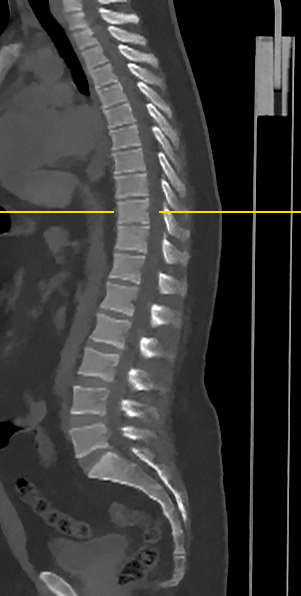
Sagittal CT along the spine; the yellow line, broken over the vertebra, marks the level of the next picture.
The slice is at T10.
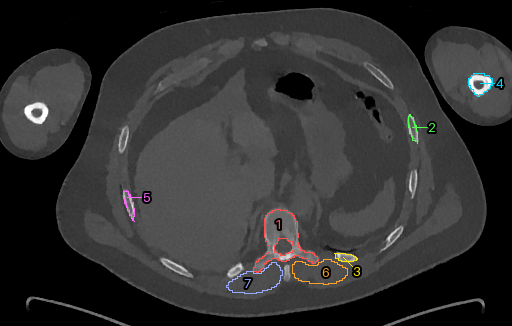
Transverse CT slice, bone window.
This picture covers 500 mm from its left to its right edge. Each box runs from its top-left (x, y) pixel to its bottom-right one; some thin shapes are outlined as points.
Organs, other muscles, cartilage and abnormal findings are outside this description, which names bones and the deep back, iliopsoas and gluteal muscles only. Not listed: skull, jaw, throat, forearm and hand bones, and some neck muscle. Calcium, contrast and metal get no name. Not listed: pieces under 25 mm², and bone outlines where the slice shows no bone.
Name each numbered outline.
1: T10 vertebra
2: left 7th rib
3: left 10th rib
4: left humerus
5: right 8th rib
6: left deep back muscles
7: right deep back muscles
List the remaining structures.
Part of T9: (284, 267) to (289, 280)
Left 6th rib: (365, 64) to (393, 89)
Left 8th rib: (409, 171) to (416, 198)
Left 9th rib: (378, 227) to (402, 252)
Right 6th rib: (155, 82) to (163, 90)
Right 7th rib: (118, 127) to (128, 153)
Right 9th rib: (161, 259) to (193, 277)
Right 10th rib: (227, 262) to (244, 277)
Right humerus: (23, 101) to (48, 123)